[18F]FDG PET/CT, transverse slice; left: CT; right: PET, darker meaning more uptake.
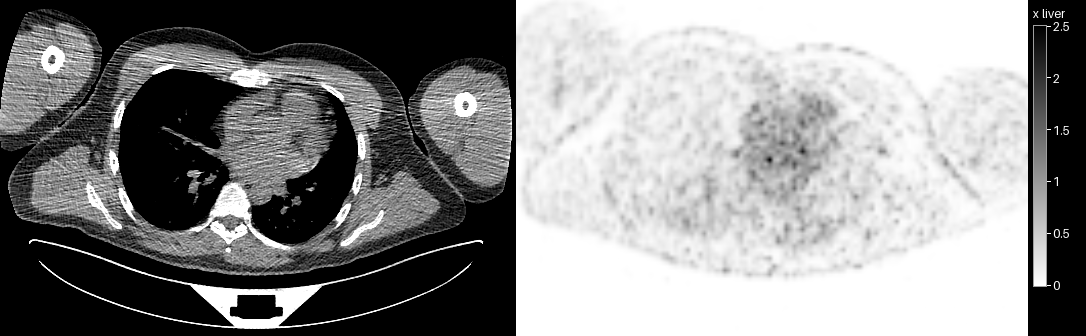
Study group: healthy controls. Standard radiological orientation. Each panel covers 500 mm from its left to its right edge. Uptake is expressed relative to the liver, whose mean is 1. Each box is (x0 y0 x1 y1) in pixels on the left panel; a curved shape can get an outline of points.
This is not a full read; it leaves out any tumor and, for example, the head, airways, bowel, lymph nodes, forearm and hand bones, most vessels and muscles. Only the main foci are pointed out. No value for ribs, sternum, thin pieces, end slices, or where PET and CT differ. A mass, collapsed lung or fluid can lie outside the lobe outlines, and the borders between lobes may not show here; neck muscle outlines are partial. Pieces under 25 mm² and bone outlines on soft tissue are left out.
Thoracic level.
Anatomy and uptake:
Left lower lobe: (252 192 332 242); mean uptake 0.5 times the liver's
Right lower lobe: (121 160 228 230); mean uptake 0.4 times the liver's
Right middle lobe: (120 73 220 165); mean uptake 0.2 times the liver's
Left upper lobe: (287 93 357 217); mean uptake 0.3 times the liver's
Right upper lobe: (186 73 241 108) and (120 159 134 171)
Myocardium: (292 121 330 169); mean uptake 0.7 times the liver's
Left atrium: (229 143 296 177); mean uptake 1.0 times the liver's
Right atrium: (223 100 253 140); mean uptake 0.8 times the liver's
Right ventricle: (249 90 319 128); mean uptake 0.9 times the liver's
Aorta: (250 114 278 142) and (249 183 272 205); mean uptake 0.8 times the liver's
Left deep back muscles: (234 237 268 260); mean uptake 0.2 times the liver's
Right deep back muscles: (189 232 223 251); mean uptake 0.2 times the liver's
Left humerus: (454 92 476 116); mean uptake 0.2 times the liver's
Right humerus: (41 45 64 73); mean uptake 0.2 times the liver's
Left scapula: outline 381,211 383,213 382,217 375,226 361,232 350,243 341,245 357,228 371,222
Right scapula: outline 88,184 93,188 108,214 120,224 120,228 113,226 104,214 90,202 86,190
Sternum: (231 69 262 86)
Vertebrae (parts of two levels): (215 183 248 216) and (212 221 223 229) and (235 224 245 231) and (211 226 245 243); mean uptake 0.5 times the liver's
Right ribs: (154 64 173 72) and (115 101 123 126) and (109 150 117 172) and (118 187 133 217) and (189 211 214 232)
Left ribs: (323 84 342 97) and (358 133 364 157) and (354 173 360 192) and (337 204 350 226) and (245 214 290 248)